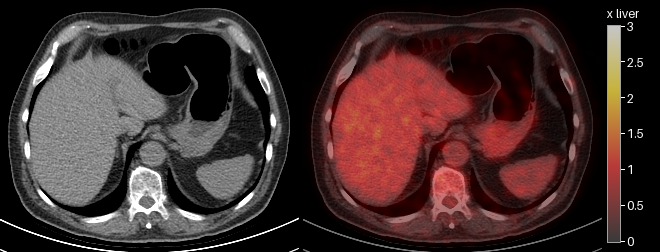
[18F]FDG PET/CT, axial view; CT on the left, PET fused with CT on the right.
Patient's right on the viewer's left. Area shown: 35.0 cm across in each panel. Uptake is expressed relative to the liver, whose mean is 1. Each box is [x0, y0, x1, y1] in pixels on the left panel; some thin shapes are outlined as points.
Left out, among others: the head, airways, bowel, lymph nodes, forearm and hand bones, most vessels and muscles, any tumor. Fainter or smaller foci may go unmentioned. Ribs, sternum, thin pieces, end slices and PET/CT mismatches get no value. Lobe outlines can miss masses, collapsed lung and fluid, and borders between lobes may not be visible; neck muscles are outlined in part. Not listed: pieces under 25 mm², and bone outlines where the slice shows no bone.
Level of the lung bases and upper abdomen.
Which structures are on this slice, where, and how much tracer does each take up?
[{"structure": "liver", "location": "[30, 52, 167, 205]", "uptake": "mean uptake on this slice 1.0 times the whole liver's mean"}, {"structure": "left lower lobe", "location": "outline 170,172 172,182 179,192 195,206 206,209 224,207 242,197 256,184 237,202 220,210 185,210 173,199 168,188 and outline 252,89 263,92 263,97 269,108 267,111 269,137 265,144 264,140 267,131 264,125 263,113 255,100 255,93"}, {"structure": "right lower lobe", "location": "outline 136,143 139,144 125,170 124,196 114,210 105,214 84,215 61,206 91,206 110,195 120,185 127,152 and [30, 81, 43, 111]"}, {"structure": "left upper lobe", "location": "[245, 66, 262, 91]"}, {"structure": "spleen", "location": "[197, 154, 252, 197]", "uptake": "mean uptake 0.7 times the liver's"}, {"structure": "stomach", "location": "[140, 33, 231, 156]", "uptake": "mean uptake 0.3 times the liver's"}, {"structure": "aorta", "location": "[139, 142, 166, 165]", "uptake": "mean uptake 0.7 times the liver's"}, {"structure": "inferior vena cava", "location": "[115, 124, 128, 134]"}, {"structure": "left deep back muscles", "location": "[152, 215, 198, 231]", "uptake": "mean uptake 0.3 times the liver's"}, {"structure": "right deep back muscles", "location": "[102, 215, 143, 231]", "uptake": "mean uptake 0.3 times the liver's"}, {"structure": "vertebra", "location": "[129, 167, 168, 220]", "uptake": "mean uptake 1.0 times the liver's"}, {"structure": "right ribs", "location": "[33, 72, 45, 85] and [23, 110, 27, 121] and [25, 143, 29, 158] and [38, 190, 53, 206] and [85, 214, 114, 222]"}, {"structure": "left ribs", "location": "[258, 75, 269, 93] and [271, 115, 275, 127] and [266, 145, 271, 160] and [235, 193, 252, 209] and [178, 209, 202, 219]"}]